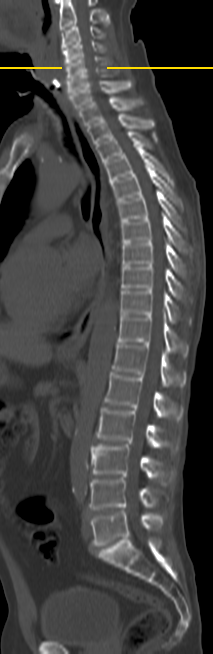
The yellow line on this side view shows where the following axial slice lies.
The line runs through the body of C5.
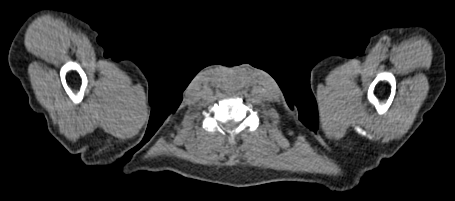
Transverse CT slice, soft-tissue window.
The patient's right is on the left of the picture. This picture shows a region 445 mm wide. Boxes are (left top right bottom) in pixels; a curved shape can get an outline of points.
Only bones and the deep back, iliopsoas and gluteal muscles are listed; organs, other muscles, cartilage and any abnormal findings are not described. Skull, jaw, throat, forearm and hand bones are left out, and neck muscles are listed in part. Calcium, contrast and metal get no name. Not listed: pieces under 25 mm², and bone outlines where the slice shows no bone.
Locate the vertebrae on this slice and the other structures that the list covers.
Anatomy:
- C5 vertebra: (211 99 253 119) and (203 112 223 133) and (231 125 245 142) and (249 125 257 130)
- Part of C6: (240 112 257 125)
- Left humerus: (368 72 395 114)
- Right humerus: (61 61 86 103)
- Left deep back muscles (part): (241 135 257 153)
- Right deep back muscles (part): (203 142 219 153)